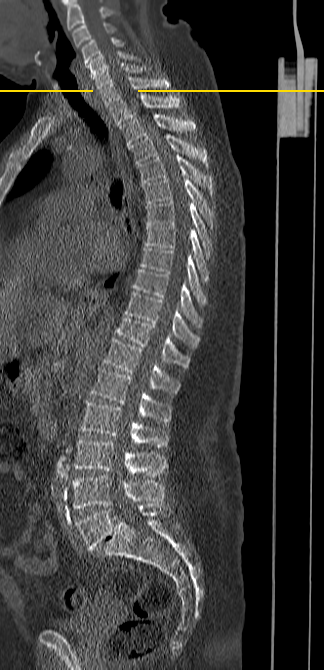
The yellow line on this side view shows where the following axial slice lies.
Level: C7.
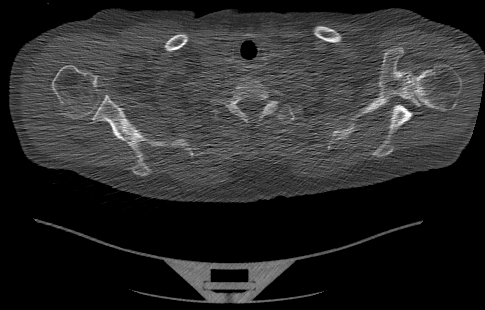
Axial CT, bone window.
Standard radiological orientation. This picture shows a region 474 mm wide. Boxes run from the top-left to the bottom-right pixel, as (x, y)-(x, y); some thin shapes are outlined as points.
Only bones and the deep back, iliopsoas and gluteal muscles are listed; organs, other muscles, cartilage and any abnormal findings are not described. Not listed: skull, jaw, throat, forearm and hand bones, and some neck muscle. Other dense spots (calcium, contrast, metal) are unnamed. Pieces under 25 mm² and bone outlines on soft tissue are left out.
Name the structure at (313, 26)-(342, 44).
Left clavicle.
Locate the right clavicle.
At (164, 33)-(189, 52).
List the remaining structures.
C7: outline (252, 81) (281, 93) (267, 97) (276, 102) (275, 109) (260, 120) (258, 115) (268, 103) (260, 97) (244, 97) (236, 103) (251, 119) (249, 121) (234, 114) (223, 103) (216, 103) (231, 98) (237, 86) (244, 87)
Right humerus: (51, 65)-(101, 119)
Left humerus: (412, 64)-(461, 111)
Left paraspinal muscles: (259, 118)-(292, 154)
Right paraspinal muscles: (215, 119)-(246, 152)
Left scapula: (364, 46)-(420, 156) and (333, 125)-(354, 140)
Part of T1: (278, 107)-(294, 121)
Right scapula: outline (105, 94) (122, 105) (127, 117) (138, 125) (146, 139) (163, 143) (142, 150) (144, 161) (150, 167) (147, 174) (134, 172) (133, 153) (111, 133) (107, 122) (91, 119) and (173, 139)-(189, 149)